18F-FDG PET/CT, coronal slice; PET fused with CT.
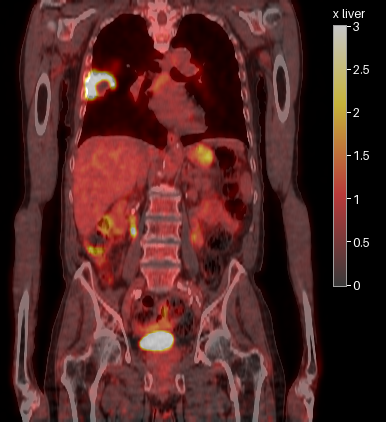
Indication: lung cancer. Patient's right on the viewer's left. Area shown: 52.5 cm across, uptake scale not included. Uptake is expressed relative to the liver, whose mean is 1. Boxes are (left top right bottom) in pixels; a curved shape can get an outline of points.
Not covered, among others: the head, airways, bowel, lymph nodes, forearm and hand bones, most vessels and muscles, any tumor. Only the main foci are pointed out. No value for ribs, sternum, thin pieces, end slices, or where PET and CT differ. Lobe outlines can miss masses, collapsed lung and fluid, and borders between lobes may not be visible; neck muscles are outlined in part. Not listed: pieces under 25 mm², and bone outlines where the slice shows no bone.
The plane lies in the middle of the trunk.
Left adrenal gland at (182 169 190 180). The urinary bladder is at (141 338 153 346). The right kidney is at (109 200 126 233), mean uptake 1.2 times the liver's. Liver (73 138 156 233): mean uptake on this slice 1.0 times the whole liver's mean. Left lower lobe: (181 128 248 146). Right lower lobe (79 94 166 146): mean uptake 0.4 times the liver's. The right middle lobe is at (84 84 138 121), mean uptake 0.3 times the liver's. Left upper lobe (173 16 244 127): mean uptake 0.3 times the liver's. Right upper lobe, (92 16 160 87), mean uptake 0.3 times the liver's. Pancreas (193 172 211 190) and (206 169 215 174): mean uptake 0.6 times the liver's. Spleen (240 172 252 202) and (219 138 243 155): mean uptake 0.6 times the liver's. The stomach is at (187 144 213 168), mean uptake 1.6 times the liver's. Myocardium at (184 109 205 133). Left atrium (152 84 189 127): mean uptake 0.7 times the liver's. Aorta, (163 144 182 177) and (174 47 189 65), mean uptake 0.8 times the liver's. Left iliac artery (178 281 202 305): mean uptake 0.7 times the liver's. The right iliac artery is at (136 291 139 293). The left iliac vein is at (193 300 200 318) and (171 288 186 296). Right iliac vein at outline 135,278 143,278 143,283 142,287 139,290 135,290 130,297 129,315 126,321 122,315 122,306. The inferior vena cava is at (137 150 150 187), mean uptake 0.9 times the liver's. Portal and splenic vein at (190 169 194 174). Pulmonary artery at (182 63 195 74). Left deep back muscles at (172 0 178 2). Left gluteus medius (238 275 264 349): mean uptake 0.3 times the liver's. Right gluteus medius, (57 281 82 358), mean uptake 0.4 times the liver's. The left gluteus minimus is at (225 294 247 346), mean uptake 0.3 times the liver's. The right gluteus minimus is at (70 294 95 352), mean uptake 0.4 times the liver's. Left psoas, (181 219 197 277), mean uptake 0.3 times the liver's. The left iliopsoas is at outline 222,275 227,275 227,287 224,288 220,296 211,305 207,305 207,297 204,291 201,290 200,284 203,284 205,290 211,294 218,287. The right psoas is at (122 222 142 283), mean uptake 0.4 times the liver's. Right iliopsoas, (95 284 121 312), mean uptake 0.5 times the liver's. The left ilium and acetabulum are at outline 232,259 236,259 236,262 242,266 244,274 243,271 227,297 224,321 230,337 228,340 214,340 213,343 206,347 205,355 210,359 209,365 206,365 205,362 195,362 195,350 202,313 218,297 221,297 226,290 229,266, mean uptake 0.5 times the liver's. Left inferior pubic (ischiopubic) ramus: (174 375 184 393). The right ilium and acetabulum are at outline 82,263 89,263 93,287 100,299 107,303 121,319 127,341 129,362 126,362 123,350 119,349 111,340 102,340 101,337 94,337 97,327 94,303 79,278 75,277 75,272 78,271, mean uptake 0.5 times the liver's. Right inferior pubic (ischiopubic) ramus: (144 372 151 390). The left femur is at (204 334 266 421), mean uptake 0.2 times the liver's. The right femur is at (61 338 120 421), mean uptake 0.2 times the liver's. Left humerus (273 53 290 124) and (263 6 279 27): mean uptake 0.2 times the liver's. The right humerus is at (34 72 50 137) and (48 22 56 30), mean uptake 0.2 times the liver's. Left scapula, (239 9 265 33), mean uptake 0.5 times the liver's. The right scapula is at outline 86,9 96,9 96,12 91,12 90,15 87,15 86,18 81,18 74,25 70,40 59,40 56,33 59,19 74,19 75,16 81,16 82,13 85,13 and (41 0 64 5), mean uptake 0.6 times the liver's. The vertebrae (parts of 10 levels) are at (155 0 167 2) and (138 0 142 5) and (148 3 175 15) and outline 183,6 181,15 172,22 170,30 152,30 152,22 146,18 143,12 143,9 145,9 146,13 154,13 156,24 166,25 167,16 171,16 172,13 176,12 176,9 182,9 and (153 31 170 46) and (157 47 166 52) and (159 184 170 190) and (146 197 179 215) and (146 222 178 237) and (141 244 178 262) and (141 269 178 290), mean uptake 0.9 times the liver's. The right ribs are at (135 9 142 15) and (100 19 111 27) and (149 28 151 37) and (89 38 95 46) and (86 53 91 65) and (83 72 88 80) and (81 88 86 99) and (80 106 85 118) and (75 128 80 143) and (70 156 73 171) and (69 191 71 202). Left ribs at (183 6 193 15) and (209 16 222 24) and (173 28 175 37) and (229 34 235 43) and (235 53 242 62) and (239 72 244 80) and (241 91 246 99) and (243 109 248 121) and (247 131 252 146) and (250 159 255 171) and (253 194 256 202) and (250 225 252 230).
On PET there is increased uptake at (140 331 173 349), in or next to the urinary bladder (peak above 3 times the liver's mean, the top of the scale).
A focus of increased uptake lies in the chest, right of the midline, next to the right upper lobe and the right middle lobe, at (83 69 115 99); peak above 3 times the liver's mean, the top of the scale.
Further areas of uptake in the abdomen or pelvis: (130 225 135 237) and (89 247 99 252); highest among them: peak above 3 times the liver's mean, the top of the scale.